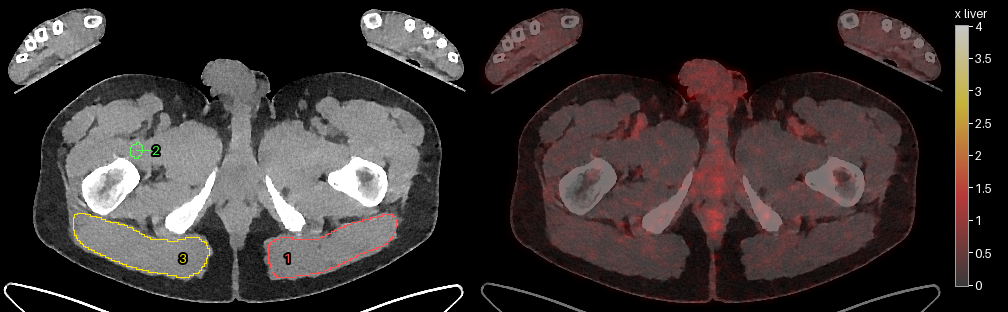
[18F]FDG PET/CT, axial view; CT on the left, PET fused with CT on the right.
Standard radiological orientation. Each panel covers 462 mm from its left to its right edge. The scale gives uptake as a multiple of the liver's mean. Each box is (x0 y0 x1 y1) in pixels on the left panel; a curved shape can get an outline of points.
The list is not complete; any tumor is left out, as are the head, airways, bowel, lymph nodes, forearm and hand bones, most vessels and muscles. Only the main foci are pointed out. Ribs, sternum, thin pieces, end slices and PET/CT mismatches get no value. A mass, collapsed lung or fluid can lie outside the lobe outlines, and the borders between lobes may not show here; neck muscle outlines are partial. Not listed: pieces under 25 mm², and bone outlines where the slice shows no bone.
Pelvic level.
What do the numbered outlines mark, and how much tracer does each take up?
1: left gluteus maximus, mean uptake 0.2 times the liver's
2: right iliopsoas
3: right gluteus maximus, mean uptake 0.2 times the liver's
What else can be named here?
Left inferior pubic (ischiopubic) ramus and ischium: outline 266,176 280,197 302,215 305,223 300,231 291,231 284,225 267,191; mean uptake 0.5 times the liver's
Right inferior pubic (ischiopubic) ramus and ischium: outline 211,173 214,173 214,179 210,191 191,225 182,234 169,231 166,216 190,203; mean uptake 0.3 times the liver's
Left femur: (329 156 388 206); mean uptake 0.2 times the liver's
Right femur: (82 158 139 214); mean uptake 0.1 times the liver's